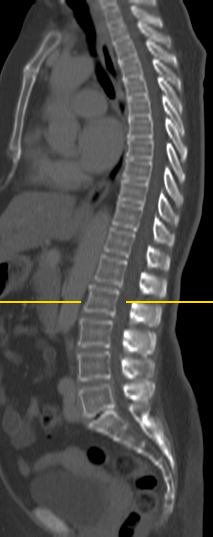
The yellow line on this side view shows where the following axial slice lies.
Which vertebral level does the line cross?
The line runs through the body of L2.
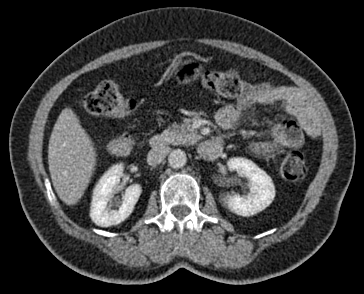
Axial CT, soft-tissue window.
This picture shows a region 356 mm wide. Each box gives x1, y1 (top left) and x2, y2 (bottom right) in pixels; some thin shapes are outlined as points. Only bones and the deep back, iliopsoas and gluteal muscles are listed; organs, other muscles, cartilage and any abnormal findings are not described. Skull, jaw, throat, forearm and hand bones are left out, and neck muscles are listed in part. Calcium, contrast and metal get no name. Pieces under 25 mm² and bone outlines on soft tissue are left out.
| Structure | Location |
|---|---|
| L2 vertebra | x1=145 y1=174 x2=216 y2=230 |
| left 12th rib | x1=256 y1=228 x2=275 y2=236 |
| right 11th rib | x1=45 y1=180 x2=53 y2=199 |
| right 12th rib | x1=93 y1=229 x2=114 y2=235 |
| left deep back muscles | x1=187 y1=225 x2=246 y2=265 |
| right deep back muscles | x1=113 y1=228 x2=177 y2=262 |
| left psoas | x1=204 y1=188 x2=215 y2=211 |
| right psoas | x1=148 y1=192 x2=157 y2=213 |